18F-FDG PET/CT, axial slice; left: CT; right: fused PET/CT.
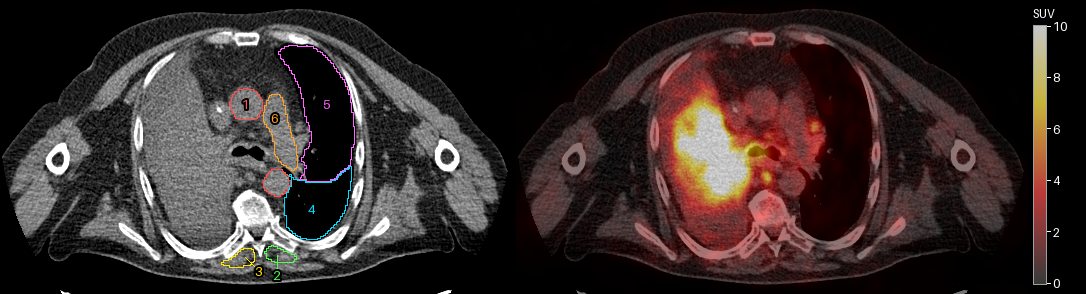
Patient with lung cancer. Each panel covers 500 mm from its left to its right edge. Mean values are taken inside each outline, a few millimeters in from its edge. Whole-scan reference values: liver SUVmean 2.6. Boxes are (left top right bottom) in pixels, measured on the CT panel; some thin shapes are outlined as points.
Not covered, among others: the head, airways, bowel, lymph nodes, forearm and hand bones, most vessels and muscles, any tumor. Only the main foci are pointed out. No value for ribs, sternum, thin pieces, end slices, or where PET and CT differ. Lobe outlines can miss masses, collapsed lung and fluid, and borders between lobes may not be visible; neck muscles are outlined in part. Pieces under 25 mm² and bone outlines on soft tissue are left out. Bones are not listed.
The slice passes through the chest.
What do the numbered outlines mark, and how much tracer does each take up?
1: aorta, mean SUV 1.9, below the liver
2: left paraspinal muscles, mean SUV 0.9
3: right paraspinal muscles, mean SUV 1.1
4: lower lobe of the left lung, mean SUV 0.7, well below the liver
5: upper lobe of the left lung, mean SUV 0.6, well below the liver
6: pulmonary artery, mean SUV 1.9, below the liver
An area of increased uptake lies in the chest, right of the midline, covering (154 84 260 208); peak above the display maximum of SUV 10. A focus of increased uptake lies in the chest, left of the midline, next to the pulmonary artery and the upper lobe of the left lung, at (293 120 303 135); SUV up to 5.6 here. Focal uptake in the chest, near the midline, next to the pulmonary artery, at (263 144 269 156): SUV up to 4.3 here. A focus of increased uptake lies in the chest, left of the midline, next to the upper lobe of the left lung and the pulmonary artery, at (300 140 304 151); SUV up to 3.9 here.